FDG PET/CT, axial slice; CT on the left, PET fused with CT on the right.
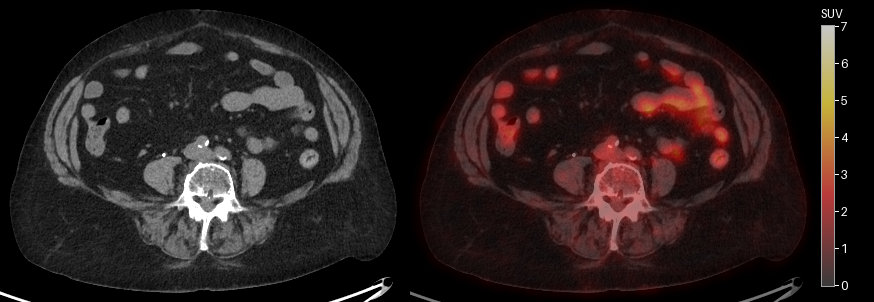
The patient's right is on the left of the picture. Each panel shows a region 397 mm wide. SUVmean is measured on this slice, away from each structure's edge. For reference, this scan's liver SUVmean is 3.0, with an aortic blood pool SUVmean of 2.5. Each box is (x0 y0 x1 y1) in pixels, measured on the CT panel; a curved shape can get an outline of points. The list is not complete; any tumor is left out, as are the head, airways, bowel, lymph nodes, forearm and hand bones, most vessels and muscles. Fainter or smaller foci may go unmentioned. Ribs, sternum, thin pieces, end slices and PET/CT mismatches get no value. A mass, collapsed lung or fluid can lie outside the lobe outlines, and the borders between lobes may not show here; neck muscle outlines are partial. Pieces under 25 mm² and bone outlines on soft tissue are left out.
Abdomen.
Outlined structures:
- Left common iliac artery: (215 146 230 159)
- Right common iliac artery: (195 136 208 148)
- Left common iliac vein: (200 149 213 158)
- Right common iliac vein: (188 146 196 155)
- Left paraspinal muscles: (212 213 272 256); mean SUV 0.7
- Right paraspinal muscles: (138 212 198 258); mean SUV 0.7
- Left psoas muscle: (242 159 263 194); mean SUV 0.8
- Right psoas muscle: (147 157 176 191); mean SUV 0.9
- Vertebra: outline 199,163 213,163 226,169 233,194 244,208 228,212 226,219 216,214 209,220 204,250 200,248 202,218 198,214 190,216 186,206 168,206 182,194 187,175; mean SUV 1.6